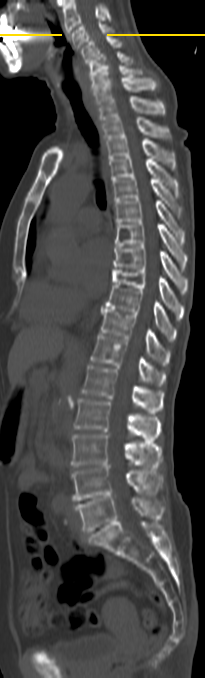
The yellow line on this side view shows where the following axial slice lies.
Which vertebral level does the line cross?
The line runs through the body of C3.
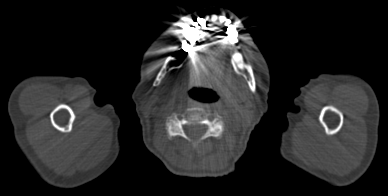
Transverse CT slice, bone window.
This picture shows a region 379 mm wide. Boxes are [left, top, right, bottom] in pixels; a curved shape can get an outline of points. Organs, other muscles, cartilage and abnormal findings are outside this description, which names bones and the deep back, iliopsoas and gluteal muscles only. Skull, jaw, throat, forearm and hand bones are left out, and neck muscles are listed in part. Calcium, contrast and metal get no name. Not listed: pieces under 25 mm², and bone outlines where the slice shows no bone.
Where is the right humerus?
At [50, 103, 75, 132].
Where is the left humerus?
At [319, 104, 343, 135].
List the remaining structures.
C3 vertebra: [166, 107, 222, 140]